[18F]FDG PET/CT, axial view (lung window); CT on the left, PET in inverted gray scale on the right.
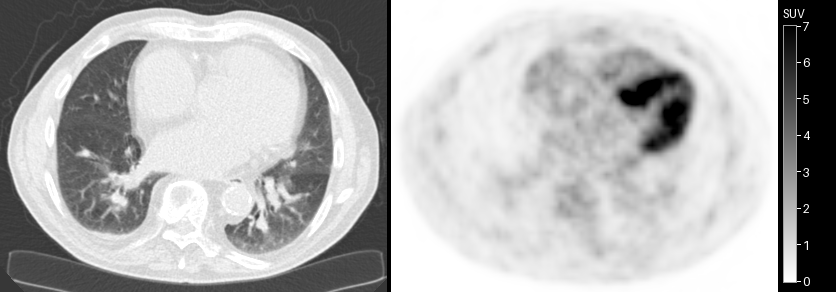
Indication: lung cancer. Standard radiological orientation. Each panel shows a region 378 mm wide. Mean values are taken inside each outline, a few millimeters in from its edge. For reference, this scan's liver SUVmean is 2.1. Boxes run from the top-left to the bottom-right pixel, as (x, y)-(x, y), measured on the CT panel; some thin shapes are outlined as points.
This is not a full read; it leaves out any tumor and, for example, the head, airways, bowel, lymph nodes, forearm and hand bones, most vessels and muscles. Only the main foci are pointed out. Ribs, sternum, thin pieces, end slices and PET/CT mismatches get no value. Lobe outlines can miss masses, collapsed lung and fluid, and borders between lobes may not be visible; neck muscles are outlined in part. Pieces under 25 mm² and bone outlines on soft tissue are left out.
Chest.
Left lower lobe, (224, 166)-(330, 254), SUVmean 0.9, below the liver. The right lower lobe is at (57, 123)-(163, 233), SUVmean 0.6, well below the liver. The right middle lobe is at (58, 40)-(146, 131), SUVmean 0.5, well below the liver. Left upper lobe (275, 58)-(333, 172): SUVmean 0.6, well below the liver. Myocardium, outline (264, 69) (277, 69) (293, 78) (299, 87) (300, 109) (290, 139) (273, 151) (260, 152) (252, 146) (268, 140) (280, 128) (288, 112) (288, 90) (277, 80) (269, 80) (248, 96) (240, 97) (231, 91) (231, 86), SUVmean 5.9, well above the liver. The left atrium is at (152, 118)-(251, 176), SUVmean 1.7, below the liver. Right atrium (137, 50)-(194, 120): SUVmean 2.0, similar to the liver. Left ventricle, (215, 81)-(288, 145), SUVmean 4.4, well above the liver. Right ventricle (201, 46)-(277, 85): SUVmean 2.6, above the liver. Aorta, (221, 184)-(251, 217) and (197, 83)-(220, 112), SUVmean 1.7, below the liver. Left deep back muscles, (187, 247)-(230, 271), SUVmean 0.8. Right deep back muscles, (132, 243)-(176, 266), SUVmean 0.8. Left scapula: (337, 189)-(351, 202). Sternum: (184, 25)-(225, 40). Vertebrae (parts of two levels) (161, 179)-(216, 256) and (178, 256)-(185, 268): SUVmean 2.1. The right ribs are at (84, 37)-(108, 57) and (55, 75)-(69, 97) and (46, 120)-(53, 146) and (46, 173)-(63, 216). Left ribs: (291, 44)-(308, 60) and (324, 83)-(337, 112) and (334, 140)-(342, 168) and (308, 197)-(330, 236) and (226, 252)-(265, 268).